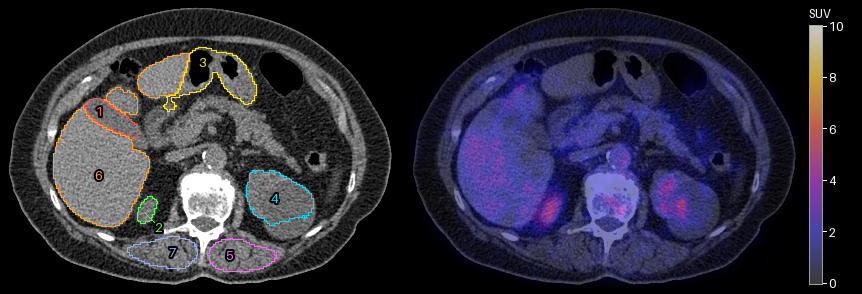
18F-FDG PET/CT, axial view; left: CT; right: fused PET/CT.
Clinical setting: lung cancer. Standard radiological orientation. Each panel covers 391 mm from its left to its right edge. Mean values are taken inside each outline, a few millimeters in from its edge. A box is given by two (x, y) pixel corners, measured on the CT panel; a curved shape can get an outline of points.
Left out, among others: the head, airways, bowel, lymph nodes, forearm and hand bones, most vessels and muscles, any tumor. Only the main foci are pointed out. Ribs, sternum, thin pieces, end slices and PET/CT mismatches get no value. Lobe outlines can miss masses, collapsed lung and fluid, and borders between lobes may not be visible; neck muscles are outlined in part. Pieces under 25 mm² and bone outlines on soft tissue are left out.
The slice passes through the abdomen.
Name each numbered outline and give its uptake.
1: gallbladder, SUVmean about 1.6
2: right kidney
3: stomach, SUVmean about 0.4
4: left kidney, SUVmean about 2.2
5: left deep back muscles, SUVmean about 0.9
6: liver, SUVmean about 1.9
7: right deep back muscles, SUVmean about 0.7
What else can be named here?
Left adrenal gland: (241, 149)-(257, 154)
Pancreas: outline (207, 95) (223, 96) (259, 113) (271, 130) (272, 138) (282, 145) (287, 156) (294, 158) (296, 166) (290, 166) (285, 158) (253, 144) (250, 133) (236, 118) (212, 106) (207, 106) (186, 124) (185, 134) (196, 136) (194, 140) (180, 146) (167, 140) (167, 130) (175, 119) (186, 113) (198, 98); SUVmean about 1.5
Aorta: (203, 145)-(226, 169); SUVmean about 2.4
Inferior vena cava: (166, 149)-(189, 161)
Portal and splenic vein: (186, 112)-(220, 135) and (237, 125)-(249, 140); SUVmean about 1.9
Left psoas: (235, 204)-(240, 225)
Right psoas: (170, 205)-(177, 220)
Vertebra: (169, 175)-(234, 258); SUVmean about 2.2
Right ribs: (49, 132)-(54, 138) and (50, 189)-(59, 208) and (98, 233)-(112, 240)
Left ribs: (349, 172)-(354, 191) and (307, 227)-(320, 235)
On PET there is increased uptake at (273, 200)-(280, 214), in or next to the left kidney (peak SUV 5.1 in this picture). On PET there is increased uptake at (140, 203)-(150, 218), in or next to the right kidney (peak SUV 5.3 in this picture).